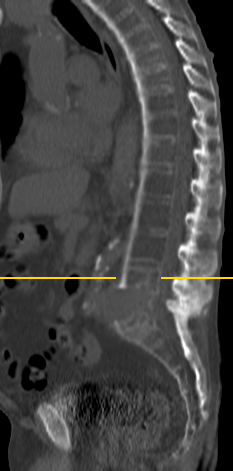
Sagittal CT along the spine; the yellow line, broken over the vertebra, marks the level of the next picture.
The slice is at L4.
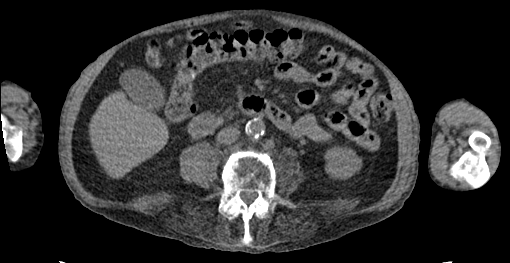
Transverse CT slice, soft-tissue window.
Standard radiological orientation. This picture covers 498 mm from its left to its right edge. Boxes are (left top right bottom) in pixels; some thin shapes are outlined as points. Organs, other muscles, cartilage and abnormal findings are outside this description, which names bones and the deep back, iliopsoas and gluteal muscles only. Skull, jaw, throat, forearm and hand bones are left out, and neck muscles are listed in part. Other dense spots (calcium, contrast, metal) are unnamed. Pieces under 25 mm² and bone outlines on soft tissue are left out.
Structures:
- Part of L3: (228 208 240 217) and (255 209 263 217) and (243 212 253 220) and (244 235 250 240)
- L4 vertebra: (218 152 294 216) and (244 220 248 236)
- Right humerus: (2 118 21 160)
- Left deep back muscles: (254 212 313 247)
- Right deep back muscles: (167 209 240 247)
- Left psoas: (280 151 302 191)
- Right psoas: (180 143 217 187)